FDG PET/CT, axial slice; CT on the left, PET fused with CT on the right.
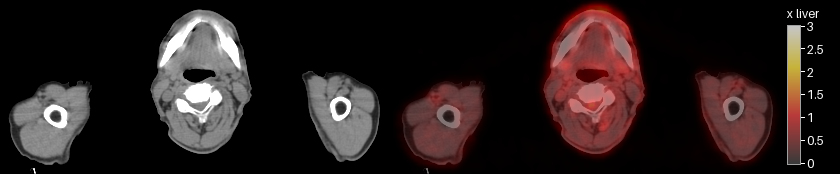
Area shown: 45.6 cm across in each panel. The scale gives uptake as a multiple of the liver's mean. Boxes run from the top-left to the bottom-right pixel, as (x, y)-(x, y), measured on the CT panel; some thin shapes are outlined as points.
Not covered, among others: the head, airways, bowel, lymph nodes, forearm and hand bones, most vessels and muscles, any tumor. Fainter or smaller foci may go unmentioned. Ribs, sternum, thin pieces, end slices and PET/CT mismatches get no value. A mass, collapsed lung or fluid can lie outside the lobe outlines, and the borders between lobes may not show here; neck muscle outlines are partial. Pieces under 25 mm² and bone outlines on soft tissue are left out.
Level of the middle cervical spine.
Structures:
- Left humerus: (331, 96)-(350, 119); mean uptake 0.2 times the liver's
- Right humerus: (44, 104)-(65, 127); mean uptake 0.1 times the liver's
- Cervical vertebrae (parts of two levels): (187, 84)-(206, 101) and (203, 85)-(221, 111) and (176, 99)-(188, 109) and (180, 107)-(208, 122)